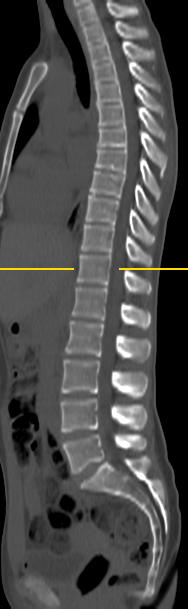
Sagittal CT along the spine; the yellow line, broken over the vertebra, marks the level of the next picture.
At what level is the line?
The line crosses the T12 vertebral body.
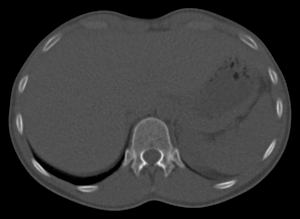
Axial CT, bone window.
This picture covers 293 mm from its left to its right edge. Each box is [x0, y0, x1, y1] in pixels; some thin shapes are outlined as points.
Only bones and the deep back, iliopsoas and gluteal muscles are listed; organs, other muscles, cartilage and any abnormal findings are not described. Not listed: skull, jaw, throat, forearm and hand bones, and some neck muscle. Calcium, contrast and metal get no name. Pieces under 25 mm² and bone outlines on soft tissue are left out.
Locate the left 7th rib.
At [240, 35, 256, 47].
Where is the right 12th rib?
At [123, 150, 132, 165].
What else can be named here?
Right deep back muscles: [100, 173, 148, 200]
Left 9th rib: [277, 98, 282, 115]
Left 10th rib: [263, 139, 276, 158]
Right 9th rib: [17, 113, 22, 132]
Left 8th rib: [269, 68, 276, 81]
Left deep back muscles: [157, 172, 210, 198]
T12 vertebra: [131, 118, 173, 175]
Right 11th rib: [77, 185, 96, 191]
Left 11th rib: [215, 179, 236, 187]
Left 12th rib: [172, 149, 184, 167]
Right 7th rib: [43, 35, 59, 50]
Right 10th rib: [32, 158, 48, 175]
Right 8th rib: [18, 76, 28, 92]